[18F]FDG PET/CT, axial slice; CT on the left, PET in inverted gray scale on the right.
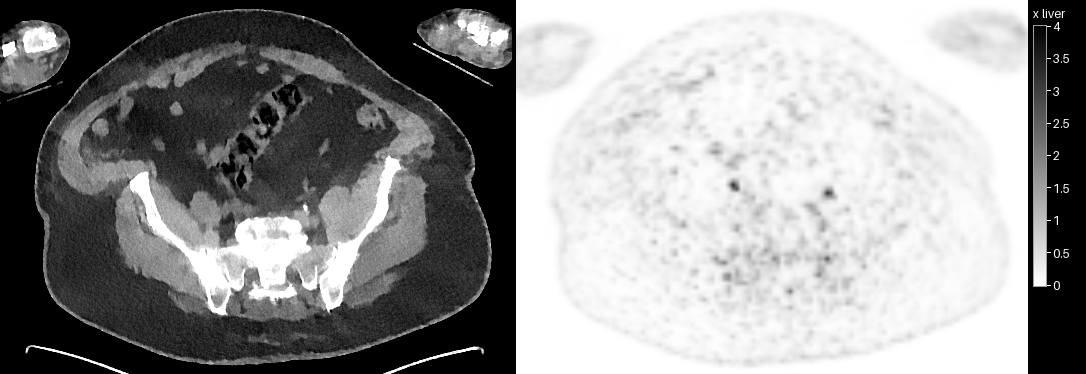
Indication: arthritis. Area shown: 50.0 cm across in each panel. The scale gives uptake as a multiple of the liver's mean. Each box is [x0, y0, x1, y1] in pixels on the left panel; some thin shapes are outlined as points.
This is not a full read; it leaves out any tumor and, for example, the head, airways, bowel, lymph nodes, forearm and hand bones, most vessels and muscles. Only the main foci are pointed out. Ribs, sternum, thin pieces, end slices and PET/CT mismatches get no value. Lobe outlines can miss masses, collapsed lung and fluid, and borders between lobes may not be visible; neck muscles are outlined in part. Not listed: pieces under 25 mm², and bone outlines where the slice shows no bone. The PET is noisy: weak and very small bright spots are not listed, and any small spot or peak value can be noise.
Pelvic level.
Outlined structures:
Left iliac artery: [299, 183, 313, 189]
Right iliac artery: [223, 205, 230, 211]
Left iliac vein: [294, 209, 317, 227]; mean uptake 0.9 times the liver's
Right iliac vein: [232, 206, 242, 216]
Left deep back muscles: [280, 297, 317, 318]; mean uptake 0.3 times the liver's
Right deep back muscles: [234, 296, 268, 318]; mean uptake 0.3 times the liver's
Left gluteus maximus: [349, 274, 397, 302]; mean uptake 0.2 times the liver's
Right gluteus maximus: [166, 294, 205, 315]
Left gluteus medius: [352, 180, 424, 282]; mean uptake 0.2 times the liver's
Right gluteus medius: [115, 211, 202, 295]; mean uptake 0.2 times the liver's
Left gluteus minimus: [385, 174, 404, 222]
Right gluteus minimus: [132, 197, 154, 233]
Left iliopsoas: [318, 160, 384, 239]; mean uptake 0.2 times the liver's
Right iliopsoas: [154, 185, 220, 245]; mean uptake 0.3 times the liver's
Left ilium: outline 387,158 398,161 400,167 390,181 386,213 361,241 344,279 340,304 328,310 319,287 322,274 335,263 339,245 352,241 375,210; mean uptake 0.5 times the liver's
Right ilium: outline 141,171 148,173 149,192 163,223 187,247 195,251 203,248 211,266 229,285 231,293 223,315 210,309 206,288 186,254 156,232 147,221 143,201 130,189 130,181; mean uptake 0.5 times the liver's
Sacrum: [207, 236, 335, 301]; mean uptake 0.7 times the liver's
Vertebra: [253, 217, 300, 230]